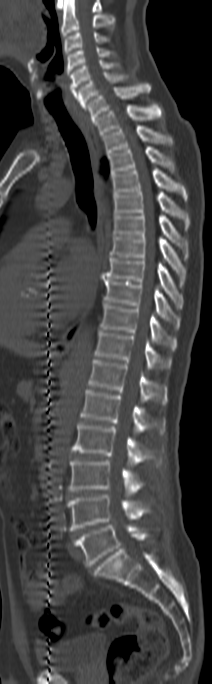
CT, side view through the middle of the spine, bone window.
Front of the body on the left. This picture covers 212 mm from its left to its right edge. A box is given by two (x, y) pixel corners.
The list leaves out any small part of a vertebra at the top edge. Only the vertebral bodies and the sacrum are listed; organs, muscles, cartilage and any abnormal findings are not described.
Vertebral bodies, top to bottom:
C2: (62, 0)-(79, 35) (only partly shown)
C3: (64, 35)-(82, 49)
C4: (67, 51)-(84, 65)
C5: (71, 69)-(88, 83)
C6: (75, 84)-(95, 102)
C7: (88, 98)-(105, 115)
T1: (98, 115)-(116, 131)
T2: (104, 132)-(126, 149)
T3: (109, 153)-(133, 170)
T4: (112, 173)-(139, 192)
T5: (114, 195)-(142, 212)
T6: (114, 216)-(144, 233)
T7: (112, 237)-(145, 257)
T8: (109, 261)-(144, 281)
T9: (106, 282)-(141, 305)
T10: (104, 306)-(138, 331)
T11: (96, 333)-(133, 359)
T12: (90, 360)-(125, 389)
L1: (83, 390)-(119, 419)
L2: (75, 426)-(113, 452)
L3: (70, 462)-(108, 488)
L4: (71, 495)-(108, 527)
L5: (80, 527)-(118, 563)
Sacrum and coccyx: (93, 546)-(191, 674)